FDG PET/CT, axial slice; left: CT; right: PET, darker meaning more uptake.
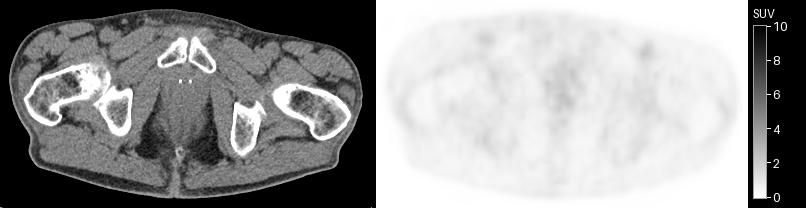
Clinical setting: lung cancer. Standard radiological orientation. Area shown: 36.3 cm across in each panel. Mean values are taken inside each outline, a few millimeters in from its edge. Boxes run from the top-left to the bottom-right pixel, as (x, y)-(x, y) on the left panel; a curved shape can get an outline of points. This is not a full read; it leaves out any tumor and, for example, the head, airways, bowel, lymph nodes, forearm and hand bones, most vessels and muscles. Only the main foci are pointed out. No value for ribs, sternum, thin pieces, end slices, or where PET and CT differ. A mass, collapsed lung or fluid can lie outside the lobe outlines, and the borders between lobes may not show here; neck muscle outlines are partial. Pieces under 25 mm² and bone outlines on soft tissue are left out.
Pelvic level.
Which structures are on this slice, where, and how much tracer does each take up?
The left femoral artery is at (270, 44)-(277, 54). The right femoral artery is at (101, 29)-(111, 39). Left gluteus maximus (189, 141)-(328, 187): SUVmean about 0.5. Right gluteus maximus (39, 126)-(159, 184): SUVmean about 0.6. Left iliopsoas, (278, 58)-(306, 77), SUVmean about 0.6. The right iliopsoas is at (67, 37)-(97, 56), SUVmean about 0.7. Left ischium (230, 103)-(262, 156): SUVmean about 0.7. Left pubic bone, (189, 37)-(215, 74), SUVmean about 1.1. Right ischium, (96, 89)-(131, 136), SUVmean about 0.9. Right pubic bone (158, 37)-(186, 68): SUVmean about 0.8. Left femur (272, 83)-(350, 140): SUVmean about 0.5. Right femur (24, 61)-(110, 125): SUVmean about 0.5.